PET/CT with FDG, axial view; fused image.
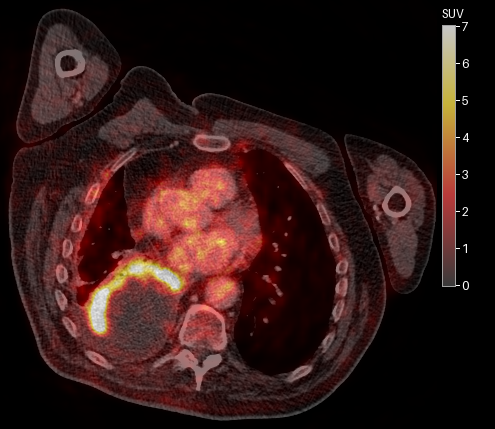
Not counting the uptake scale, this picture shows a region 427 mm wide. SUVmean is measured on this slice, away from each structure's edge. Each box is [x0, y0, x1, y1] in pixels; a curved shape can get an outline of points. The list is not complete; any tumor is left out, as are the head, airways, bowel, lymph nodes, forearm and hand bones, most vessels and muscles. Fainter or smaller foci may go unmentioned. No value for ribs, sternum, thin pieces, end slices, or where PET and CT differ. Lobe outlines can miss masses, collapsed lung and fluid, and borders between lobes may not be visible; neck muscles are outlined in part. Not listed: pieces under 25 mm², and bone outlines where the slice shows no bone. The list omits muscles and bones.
The slice passes through the chest.
On this slice:
- Left lower lobe: [234, 258, 333, 372]; SUVmean 0.5
- Right lower lobe: [79, 242, 121, 288] and [77, 294, 82, 302]
- Right middle lobe: [80, 207, 133, 254]
- Left upper lobe: [239, 150, 332, 264]; SUVmean 0.7
- Right upper lobe: [97, 168, 124, 211]
- Myocardium: [220, 205, 262, 251]; SUVmean 1.6
- Left atrium: [169, 227, 236, 272]; SUVmean 2.9
- Right atrium: [140, 188, 168, 237]; SUVmean 2.5
- Right ventricle: [191, 168, 236, 204]
- Aorta: [159, 187, 207, 226] and [205, 278, 239, 308]; SUVmean 2.8
An area of increased uptake lies in the chest, right of the midline, covering [88, 260, 182, 332]; peak above SUV 7, the top of the scale.